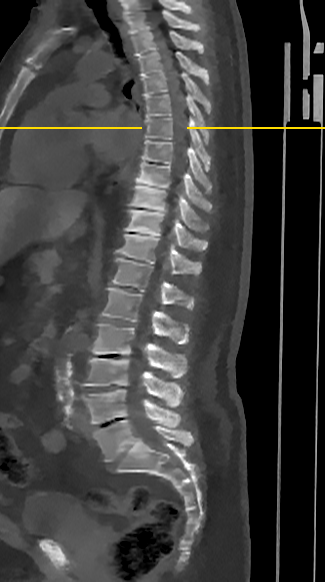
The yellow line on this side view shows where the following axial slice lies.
The slice is at T6.
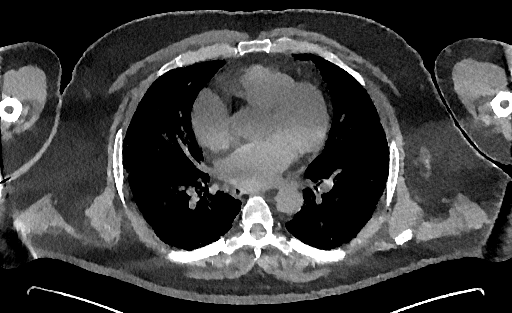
Axial CT, soft-tissue window.
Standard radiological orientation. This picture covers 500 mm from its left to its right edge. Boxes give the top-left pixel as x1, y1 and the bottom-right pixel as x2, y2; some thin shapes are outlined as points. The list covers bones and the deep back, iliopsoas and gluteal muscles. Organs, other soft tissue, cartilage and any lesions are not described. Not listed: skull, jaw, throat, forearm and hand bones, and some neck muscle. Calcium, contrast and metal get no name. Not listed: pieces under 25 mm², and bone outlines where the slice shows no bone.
[{"structure": "part of T5", "location": "x1=255 y1=247 x2=260 y2=257"}, {"structure": "T6 vertebra", "location": "outline 255,196 268,206 271,231 255,222 246,234 256,241 269,235 283,238 291,244 289,251 284,252 272,243 261,246 245,243 231,252 224,251 229,239 245,234 242,210"}, {"structure": "left 4th rib", "location": "x1=328 y1=53 x2=364 y2=84"}, {"structure": "left 5th rib", "location": "x1=388 y1=141 x2=397 y2=204"}, {"structure": "left 6th rib", "location": "outline 289,237 318,250 344,250 345,254 337,260 317,259 294,249 287,240"}, {"structure": "right 4th rib", "location": "x1=158 y1=58 x2=180 y2=74"}, {"structure": "right 5th rib", "location": "x1=114 y1=128 x2=123 y2=203"}, {"structure": "right 6th rib", "location": "x1=167 y1=238 x2=228 y2=261"}, {"structure": "sternum", "location": "x1=237 y1=39 x2=271 y2=54"}, {"structure": "left humerus", "location": "x1=491 y1=91 x2=511 y2=116"}, {"structure": "right humerus", "location": "x1=0 y1=97 x2=20 y2=120"}, {"structure": "left scapula", "location": "x1=396 y1=230 x2=410 y2=243"}, {"structure": "left deep back muscles", "location": "x1=261 y1=248 x2=303 y2=272"}, {"structure": "right deep back muscles", "location": "x1=212 y1=248 x2=251 y2=271"}]